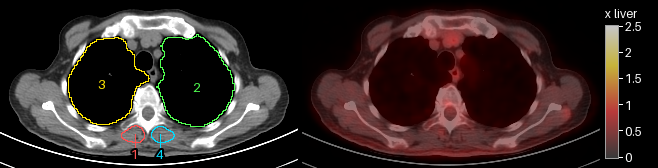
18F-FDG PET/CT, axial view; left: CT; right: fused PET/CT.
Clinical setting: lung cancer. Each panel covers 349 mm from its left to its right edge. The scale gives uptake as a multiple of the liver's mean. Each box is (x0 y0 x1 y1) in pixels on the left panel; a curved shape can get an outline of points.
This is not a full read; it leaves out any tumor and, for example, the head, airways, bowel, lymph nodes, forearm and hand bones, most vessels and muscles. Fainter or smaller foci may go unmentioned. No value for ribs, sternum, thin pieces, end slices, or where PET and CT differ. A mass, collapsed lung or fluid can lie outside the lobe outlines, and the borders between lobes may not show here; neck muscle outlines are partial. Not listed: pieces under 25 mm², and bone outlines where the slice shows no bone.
The slice passes through the chest.
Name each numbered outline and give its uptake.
1: right deep back muscles, mean uptake 0.4 times the liver's
2: left upper lobe, mean uptake 0.2 times the liver's
3: right upper lobe, mean uptake 0.2 times the liver's
4: left deep back muscles, mean uptake 0.3 times the liver's
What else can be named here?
Right clavicle: (122 23 135 36)
Left scapula: outline 249,103 257,105 258,108 247,111 237,123 222,131 214,139 213,145 193,144 196,139 209,137 234,123 241,117
Right scapula: outline 48,101 52,102 56,113 64,122 85,135 100,138 104,144 98,143 88,146 85,139 64,124 52,110 43,108 43,104
Sternum: (129 16 172 29)
Vertebrae (parts of two levels): (136 85 158 101) and outline 138,101 157,102 159,114 169,124 156,124 147,132 137,123 123,129 121,124 136,114
Right ribs: (102 26 117 37) and (72 45 84 64) and (62 81 66 94) and (67 105 76 117) and (88 125 105 130)
Left ribs: (186 28 194 37) and (219 50 228 65) and (234 78 238 92) and (227 101 235 114) and (160 104 163 112) and (204 122 219 131)